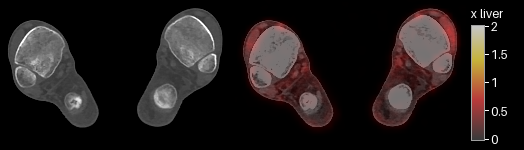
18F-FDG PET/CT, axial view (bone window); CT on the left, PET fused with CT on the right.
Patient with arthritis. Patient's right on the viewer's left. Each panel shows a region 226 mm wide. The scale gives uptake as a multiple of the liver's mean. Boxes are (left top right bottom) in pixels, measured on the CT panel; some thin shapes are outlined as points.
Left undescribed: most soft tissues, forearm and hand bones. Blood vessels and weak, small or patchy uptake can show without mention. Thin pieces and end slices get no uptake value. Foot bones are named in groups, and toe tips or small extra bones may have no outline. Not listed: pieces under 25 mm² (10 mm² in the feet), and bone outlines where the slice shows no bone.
Ankle or foot level.
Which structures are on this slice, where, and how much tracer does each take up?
Anatomy and uptake:
- Left fibula: (198 53 217 72); mean uptake 0.1 times the liver's
- Right fibula: (14 65 36 87); mean uptake 0.1 times the liver's
- Left tibia: (165 15 214 66); mean uptake 0.1 times the liver's
- Right tibia: (14 25 64 77); mean uptake 0.1 times the liver's
- Left tarsal bones: (152 84 176 112); mean uptake 0.0 times the liver's
- Right tarsal bones: (65 94 84 112)